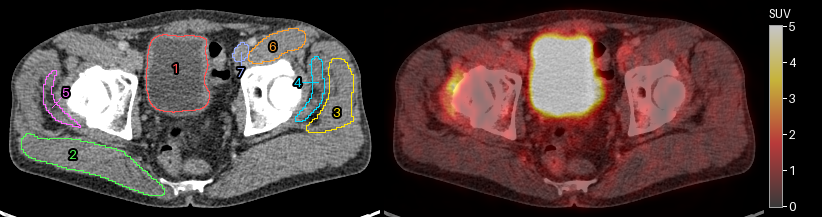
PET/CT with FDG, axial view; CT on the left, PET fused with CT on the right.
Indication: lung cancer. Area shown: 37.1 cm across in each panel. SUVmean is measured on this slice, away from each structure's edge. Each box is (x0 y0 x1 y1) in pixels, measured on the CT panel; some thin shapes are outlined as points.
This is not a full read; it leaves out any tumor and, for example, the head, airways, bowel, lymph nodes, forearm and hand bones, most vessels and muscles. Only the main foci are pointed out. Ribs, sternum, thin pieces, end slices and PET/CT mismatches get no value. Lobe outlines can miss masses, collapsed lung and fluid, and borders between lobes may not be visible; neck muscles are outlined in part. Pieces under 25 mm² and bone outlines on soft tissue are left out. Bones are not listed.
Pelvis.
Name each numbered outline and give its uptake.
1: bladder, peak above the display maximum of SUV 5
2: right gluteus maximus, mean SUV 0.6
3: left gluteus medius, mean SUV 0.7
4: left gluteus minimus, mean SUV 0.7
5: right gluteus minimus, mean SUV 1.1
6: left iliopsoas muscle, mean SUV 0.8
7: left external iliac or femoral vein, mean SUV 1.6
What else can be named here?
Left external iliac or femoral artery: (248 38 256 46)
Right external iliac or femoral artery: (117 41 127 49)
Right external iliac or femoral vein: (126 48 141 67)
Left gluteus maximus: (212 122 359 195); mean SUV 0.6
Right gluteus medius: (15 68 50 133); mean SUV 0.6
Right iliopsoas muscle: (68 34 127 66); mean SUV 0.9